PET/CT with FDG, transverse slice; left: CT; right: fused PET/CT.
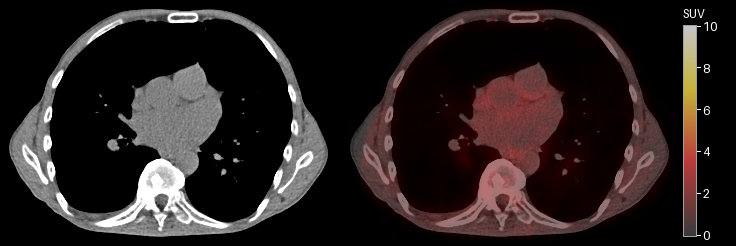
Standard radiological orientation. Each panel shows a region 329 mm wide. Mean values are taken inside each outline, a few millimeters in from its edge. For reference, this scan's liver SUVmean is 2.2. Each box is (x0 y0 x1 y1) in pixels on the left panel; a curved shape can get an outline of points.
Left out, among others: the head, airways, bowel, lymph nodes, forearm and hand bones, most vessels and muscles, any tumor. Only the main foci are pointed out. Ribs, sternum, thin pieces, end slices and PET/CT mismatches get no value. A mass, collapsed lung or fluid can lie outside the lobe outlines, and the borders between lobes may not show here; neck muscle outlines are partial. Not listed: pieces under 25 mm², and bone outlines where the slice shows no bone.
Thoracic level.
Structures:
Lower lobe of the left lung: (186 113 291 220); mean SUV 0.5, well below the liver
Lower lobe of the right lung: (51 127 157 212); mean SUV 0.4, well below the liver
Middle lobe of the right lung: (50 57 135 131); mean SUV 0.4, well below the liver
Upper lobe of the left lung: (216 24 291 131) and (202 21 221 40); mean SUV 0.3, well below the liver
Upper lobe of the right lung: (79 42 104 60) and (108 30 124 58) and (129 49 133 73)
Left atrium: (138 112 209 149); mean SUV 1.5, below the liver
Aorta: (146 76 177 108) and (176 150 198 174); mean SUV 1.5, below the liver
Pulmonary artery: (175 66 206 97); mean SUV 1.3, below the liver
Left paraspinal muscles: (166 218 197 232)
Right paraspinal muscles: (132 217 155 232); mean SUV 1.0
Left scapula: (278 152 312 192)
Right scapula: outline 23,145 26,145 36,156 40,168 48,180 47,182 40,178 36,170 24,157
Sternum: (168 12 197 22)
Vertebrae (parts of two levels): outline 155,160 168,161 182,173 183,185 175,190 174,203 189,222 179,220 178,213 172,209 164,209 169,202 169,195 165,192 152,197 157,209 146,208 147,195 139,183 143,182 144,169 150,168 147,164 and (155 213 166 225)
Right ribs: (87 24 115 43) and (52 70 61 88) and (44 107 51 122) and (44 136 51 151) and (49 163 54 180) and (58 193 71 214) and outline 138,196 143,205 131,220 115,225 98,223 111,220 129,209
Left ribs: (258 35 275 57) and (289 86 294 102) and (290 121 297 134) and (284 146 291 160) and (273 170 282 188) and outline 181,195 195,211 204,217 225,224 225,226 207,225 193,219 180,206 178,199 and (250 200 266 220)